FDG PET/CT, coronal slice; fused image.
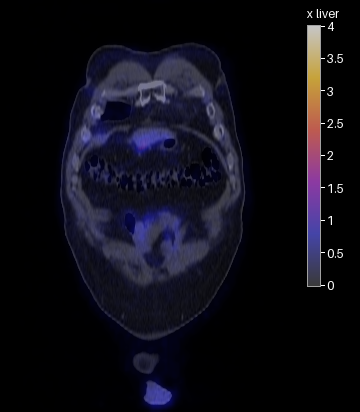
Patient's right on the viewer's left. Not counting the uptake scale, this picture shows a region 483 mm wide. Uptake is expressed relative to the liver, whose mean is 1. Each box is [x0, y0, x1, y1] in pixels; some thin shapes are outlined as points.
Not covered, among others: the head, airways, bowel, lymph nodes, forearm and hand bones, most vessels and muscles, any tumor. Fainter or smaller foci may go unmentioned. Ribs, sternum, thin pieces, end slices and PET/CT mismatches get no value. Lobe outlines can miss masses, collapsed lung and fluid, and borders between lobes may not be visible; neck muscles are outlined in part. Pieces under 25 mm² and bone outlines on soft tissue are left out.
The plane lies in the front part of the trunk.
[{"structure": "liver", "location": "[132, 128, 173, 146]"}, {"structure": "right middle lobe", "location": "[102, 103, 128, 118]"}, {"structure": "stomach", "location": "[159, 137, 177, 152]"}, {"structure": "sternum", "location": "[139, 81, 166, 105]"}, {"structure": "left rib", "location": "[219, 125, 223, 133]"}]